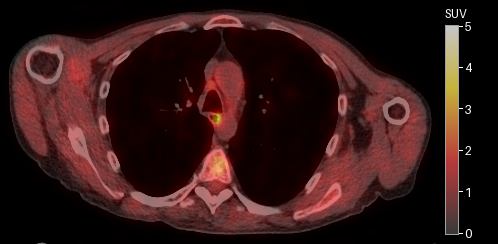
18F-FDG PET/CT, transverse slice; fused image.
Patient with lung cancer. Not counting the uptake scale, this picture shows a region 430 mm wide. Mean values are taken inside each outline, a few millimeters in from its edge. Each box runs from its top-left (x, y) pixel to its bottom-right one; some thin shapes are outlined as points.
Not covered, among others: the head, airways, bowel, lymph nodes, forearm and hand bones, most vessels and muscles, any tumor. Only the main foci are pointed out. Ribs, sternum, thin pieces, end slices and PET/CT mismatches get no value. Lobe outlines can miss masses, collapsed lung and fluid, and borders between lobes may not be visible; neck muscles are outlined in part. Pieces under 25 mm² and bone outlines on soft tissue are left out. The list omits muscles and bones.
The slice passes through the chest.
The left lower lobe is at (229, 121) to (325, 204), SUVmean about 0.2. Right lower lobe (118, 122) to (211, 195): SUVmean about 0.2. Left upper lobe, (224, 28) to (337, 144), SUVmean about 0.2. Right upper lobe, (106, 30) to (219, 155), SUVmean about 0.3. Aorta, (215, 61) to (243, 103) and (215, 110) to (237, 140), SUVmean about 1.2.
There is a focus of increased uptake in the chest, near the midline, next to the aorta (peak SUV 3.4 in this picture), at (213, 113) to (218, 121).